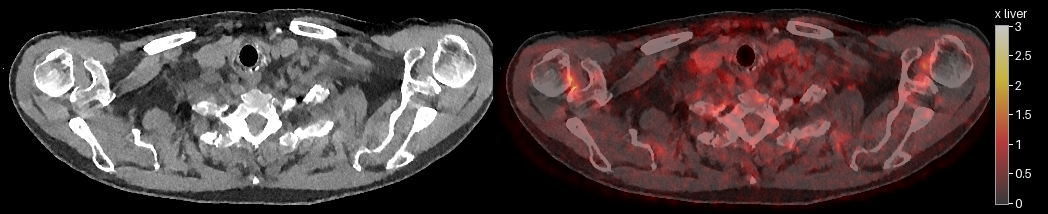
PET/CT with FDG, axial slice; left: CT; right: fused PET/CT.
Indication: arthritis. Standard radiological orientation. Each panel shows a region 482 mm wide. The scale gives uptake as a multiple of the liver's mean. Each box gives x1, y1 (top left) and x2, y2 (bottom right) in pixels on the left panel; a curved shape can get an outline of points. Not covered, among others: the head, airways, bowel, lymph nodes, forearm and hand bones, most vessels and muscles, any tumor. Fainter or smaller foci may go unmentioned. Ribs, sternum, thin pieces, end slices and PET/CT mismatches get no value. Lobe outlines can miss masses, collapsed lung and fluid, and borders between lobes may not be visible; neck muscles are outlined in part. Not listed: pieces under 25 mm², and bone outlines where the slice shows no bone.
Level of the thoracic inlet.
Outlined structures:
Right thyroid lobe: x1=226 y1=45 x2=239 y2=59
Left deep back muscles: x1=261 y1=141 x2=291 y2=176; mean uptake 0.5 times the liver's
Right deep back muscles: x1=215 y1=144 x2=249 y2=177; mean uptake 0.4 times the liver's
Left clavicle: x1=274 y1=20 x2=331 y2=36; mean uptake 0.3 times the liver's
Right clavicle: x1=150 y1=29 x2=204 y2=51; mean uptake 0.3 times the liver's
Left humerus: x1=431 y1=34 x2=477 y2=88; mean uptake 0.2 times the liver's
Right humerus: x1=31 y1=46 x2=75 y2=98; mean uptake 0.3 times the liver's
Left scapula: outline 426,77 433,77 442,91 421,99 436,113 402,146 401,156 407,157 408,161 385,170 381,157 368,156 361,163 364,171 360,171 360,154 376,151 391,136 395,115 405,102 403,89 408,79 424,80 and x1=406 y1=46 x2=424 y2=65; mean uptake 0.5 times the liver's
Right scapula: x1=68 y1=56 x2=110 y2=108 and outline 82,115 87,115 96,139 115,163 115,171 97,167 93,145 71,128 71,120 and x1=128 y1=134 x2=153 y2=157; mean uptake 0.5 times the liver's
Vertebrae (parts of three levels): x1=241 y1=90 x2=271 y2=102 and x1=224 y1=101 x2=281 y2=142 and x1=215 y1=130 x2=240 y2=146 and x1=279 y1=132 x2=297 y2=146 and x1=252 y1=177 x2=258 y2=185; mean uptake 0.6 times the liver's
Right ribs: x1=192 y1=100 x2=225 y2=112 and x1=195 y1=129 x2=221 y2=142
Left ribs: x1=307 y1=84 x2=329 y2=100 and x1=291 y1=120 x2=334 y2=137